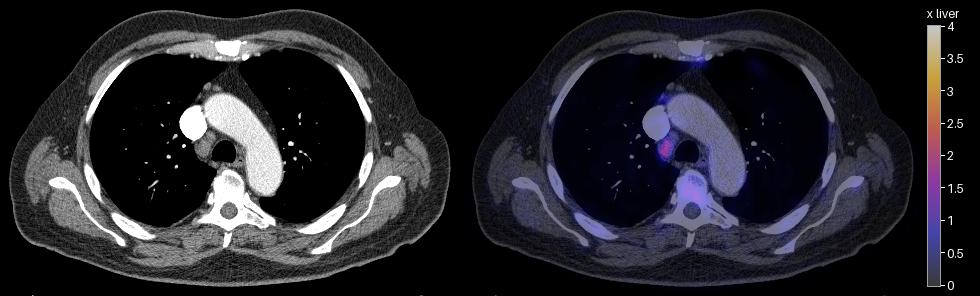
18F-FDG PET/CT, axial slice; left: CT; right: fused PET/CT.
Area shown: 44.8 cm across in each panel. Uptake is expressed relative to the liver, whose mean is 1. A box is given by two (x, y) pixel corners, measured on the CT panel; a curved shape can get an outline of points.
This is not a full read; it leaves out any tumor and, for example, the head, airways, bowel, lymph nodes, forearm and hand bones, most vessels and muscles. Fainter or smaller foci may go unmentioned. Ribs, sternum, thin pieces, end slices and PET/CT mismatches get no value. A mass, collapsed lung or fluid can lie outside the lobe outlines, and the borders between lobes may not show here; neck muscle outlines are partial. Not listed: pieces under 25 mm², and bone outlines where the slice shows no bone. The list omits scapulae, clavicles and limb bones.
Thoracic level.
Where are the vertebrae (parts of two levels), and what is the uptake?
At (199, 175)-(267, 230) and (224, 234)-(230, 247); about 0.7 x liver.
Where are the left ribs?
Outline (338, 65) (350, 75) (360, 91) (369, 109) (370, 119) (362, 111) (358, 98) (351, 90) and (359, 152)-(372, 185) and (245, 195)-(276, 225) and outline (341, 205) (344, 205) (344, 210) (337, 221) (324, 230) (305, 233) (304, 229) (315, 225) (321, 218).
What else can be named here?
Right paraspinal muscles: (184, 226)-(221, 250); about 0.2 x liver
Right ribs: outline (128, 58) (130, 58) (129, 62) (107, 86) (87, 119) (88, 109) (100, 86) (104, 84) (108, 75) and (85, 165)-(99, 199) and (207, 195)-(212, 205) and outline (111, 214) (121, 215) (135, 223) (142, 232) (152, 236) (139, 237) (128, 233) (116, 224)
Upper lobe of the left lung: (241, 49)-(364, 199); about 0.1 x liver
Aorta: (204, 94)-(281, 196); about 0.3 x liver
Upper lobe of the right lung: (90, 54)-(224, 224); about 0.1 x liver
Lower lobe of the left lung: (261, 188)-(335, 222); about 0.1 x liver
Sternum: (213, 41)-(244, 60)
Lower lobe of the right lung: outline (204, 195) (200, 204) (180, 219) (167, 225) (154, 225) (162, 218) (184, 208)
Left paraspinal muscles: (233, 226)-(272, 248); about 0.2 x liver
There is a focus of increased uptake in the chest, right of the midline, next to the upper lobe of the right lung (up to 1.8 x liver), at (197, 141)-(207, 155).